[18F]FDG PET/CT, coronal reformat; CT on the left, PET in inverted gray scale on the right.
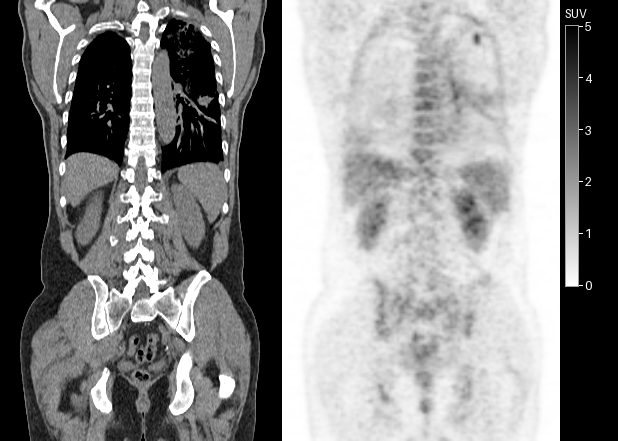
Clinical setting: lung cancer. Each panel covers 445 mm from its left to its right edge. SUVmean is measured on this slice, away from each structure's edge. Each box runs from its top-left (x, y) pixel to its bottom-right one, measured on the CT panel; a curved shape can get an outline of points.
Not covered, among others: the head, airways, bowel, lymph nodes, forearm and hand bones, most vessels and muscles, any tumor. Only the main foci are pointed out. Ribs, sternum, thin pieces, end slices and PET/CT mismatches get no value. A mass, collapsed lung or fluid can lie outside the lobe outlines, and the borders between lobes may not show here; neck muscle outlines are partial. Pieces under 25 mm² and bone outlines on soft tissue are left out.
The plane lies in the back part of the trunk.
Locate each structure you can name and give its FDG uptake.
| Structure | Location | Uptake |
|---|---|---|
| left kidney | (172, 184) to (203, 243) | SUVmean 2.9, above the liver |
| right kidney | (76, 203) to (100, 241) | SUVmean 2.5, above the liver |
| liver | (64, 154) to (118, 205) | SUVmean 2.1 |
| right lower lobe | (66, 68) to (130, 164) | SUVmean 1.0, below the liver |
| left upper lobe | outline (171, 21) (173, 21) (174, 23) (175, 21) (180, 21) (182, 23) (177, 23) (174, 29) (170, 29) (165, 36) (165, 40) (161, 42) (166, 26) | - |
| right upper lobe | (75, 32) to (130, 83) | SUVmean 0.7, well below the liver |
| spleen | (178, 163) to (224, 220) | SUVmean 2.0, similar to the liver |
| aorta | (152, 53) to (176, 143) | SUVmean 1.6, below the liver |
| left deep back muscles | (150, 225) to (173, 269) and (147, 0) to (165, 12) | SUVmean 0.9 |
| right deep back muscles | (106, 242) to (129, 275) and (117, 0) to (135, 20) | SUVmean 1.1 |
| left gluteus maximus | (210, 413) to (231, 440) and (239, 353) to (246, 380) | SUVmean 0.5 |
| right gluteus maximus | (33, 321) to (83, 440) | SUVmean 0.5 |
| left gluteus medius | (195, 280) to (246, 369) | SUVmean 0.6 |
| right gluteus medius | (59, 280) to (93, 341) | SUVmean 0.5 |
| left ilium | outline (199, 270) (205, 270) (210, 277) (196, 293) (191, 304) (191, 320) (193, 321) (194, 331) (193, 337) (187, 341) (176, 329) (180, 318) (181, 306) (183, 305) (183, 298) (180, 295) (185, 292) (192, 278) (197, 275) | SUVmean 1.6 |
| left hip bone | (169, 355) to (193, 414) | SUVmean 1.3 |
| right ilium | (89, 276) to (108, 339) | SUVmean 1.8 |
| right hip bone | (91, 368) to (110, 412) | SUVmean 1.3 |
| sacrum | (131, 287) to (180, 327) and (105, 289) to (133, 331) | SUVmean 1.8 |
| left femur | (219, 375) to (234, 397) | - |
| left scapula | outline (210, 0) (215, 0) (218, 9) (232, 9) (231, 31) (234, 45) (234, 76) (230, 97) (227, 92) (230, 89) (233, 76) (232, 38) (227, 24) (210, 8) | SUVmean 0.9 |
| right scapula | outline (36, 0) (53, 0) (49, 8) (56, 22) (61, 28) (73, 26) (73, 29) (62, 39) (59, 47) (58, 63) (55, 71) (55, 85) (60, 98) (59, 102) (57, 102) (53, 87) (59, 34) (49, 22) (44, 9) (35, 7) | SUVmean 0.8 |
| vertebrae (parts of 17 levels) | (137, 0) to (147, 12) and (133, 8) to (167, 25) and (122, 23) to (139, 35) and (148, 24) to (156, 42) and (133, 39) to (153, 57) and (133, 58) to (151, 70) and (131, 71) to (151, 85) and (131, 86) to (151, 100) and (130, 101) to (152, 113) and (130, 116) to (153, 130) and (128, 131) to (154, 149) and (128, 148) to (154, 164) and (127, 169) to (133, 181) and (148, 169) to (154, 181) and (119, 186) to (162, 217) and (115, 208) to (130, 222) and (131, 208) to (156, 237) and (160, 214) to (167, 222) and (126, 229) to (130, 239) and (148, 229) to (152, 239) and (110, 236) to (116, 245) and (128, 238) to (149, 260) and (150, 250) to (153, 260) and (123, 251) to (127, 262) and (128, 259) to (151, 280) and outline (154, 266) (157, 268) (155, 284) (150, 286) (145, 280) (140, 279) (133, 288) (129, 288) (129, 281) (136, 280) (139, 276) (151, 280) and (123, 270) to (127, 277) and (159, 280) to (163, 282) | SUVmean 2.0 |
| right ribs | (89, 21) to (122, 33) and (126, 38) to (133, 46) and (78, 39) to (86, 48) and (72, 54) to (79, 65) and (68, 71) to (75, 83) and (66, 92) to (71, 102) and (63, 113) to (67, 125) and (61, 135) to (66, 147) and (125, 150) to (127, 155) and (60, 161) to (64, 174) and (122, 171) to (124, 177) and (60, 195) to (65, 205) | - |
| left ribs | (178, 13) to (182, 14) and (159, 24) to (164, 31) and (200, 26) to (210, 37) and (156, 39) to (158, 46) and (211, 41) to (217, 50) and (213, 54) to (219, 65) and (215, 73) to (221, 83) and (218, 94) to (223, 106) and (220, 114) to (224, 128) and (222, 141) to (226, 153) and (224, 169) to (229, 179) and (155, 171) to (159, 177) and (223, 203) to (226, 211) | - |
Focal uptake in the chest, left of the midline, at (193, 36) to (195, 42): peak SUV 3.5 in this picture.